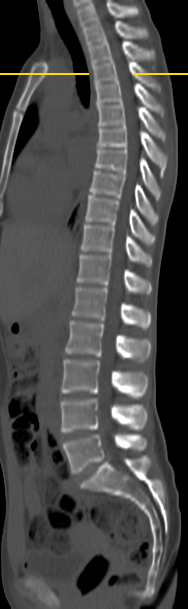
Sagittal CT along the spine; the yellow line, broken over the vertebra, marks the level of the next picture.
The line crosses the T4 vertebral body.
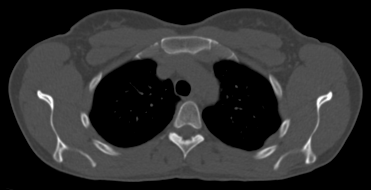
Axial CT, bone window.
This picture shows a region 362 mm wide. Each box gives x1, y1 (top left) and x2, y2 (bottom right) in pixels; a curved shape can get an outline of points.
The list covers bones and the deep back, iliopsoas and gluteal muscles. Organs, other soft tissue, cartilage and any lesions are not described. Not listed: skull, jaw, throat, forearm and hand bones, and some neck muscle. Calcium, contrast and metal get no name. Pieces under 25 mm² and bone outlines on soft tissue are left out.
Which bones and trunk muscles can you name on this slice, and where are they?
T4: x1=175 y1=100 x2=200 y2=129 and x1=169 y1=134 x2=203 y2=156. Left rib 1 at x1=227 y1=51 x2=237 y2=61. Left rib 2 at x1=269 y1=76 x2=282 y2=96. Left rib 3: x1=280 y1=120 x2=288 y2=136. Left rib 4: x1=253 y1=145 x2=276 y2=158. The right rib 1 is at x1=135 y1=53 x2=140 y2=58. Right rib 2 at x1=89 y1=73 x2=102 y2=90. Right rib 3: x1=81 y1=113 x2=88 y2=127. Right rib 4: x1=93 y1=141 x2=120 y2=155. Sternum: x1=161 y1=36 x2=211 y2=53. The left scapula is at outline 329,91 332,96 320,107 318,126 311,138 315,159 306,163 301,152 289,153 275,168 282,154 304,145 316,124 316,100. The right scapula is at outline 38,90 53,99 52,122 61,140 67,146 85,152 95,163 93,166 85,156 74,150 66,150 61,161 54,158 57,140 50,124 50,108 38,97. Left paraspinal muscles: x1=189 y1=145 x2=219 y2=167. Right paraspinal muscles: x1=152 y1=145 x2=182 y2=166.